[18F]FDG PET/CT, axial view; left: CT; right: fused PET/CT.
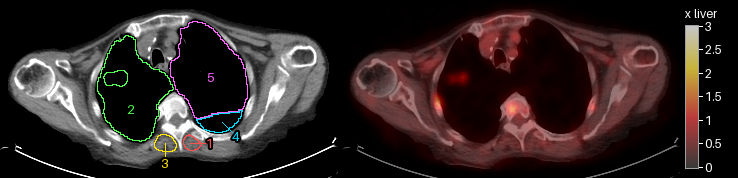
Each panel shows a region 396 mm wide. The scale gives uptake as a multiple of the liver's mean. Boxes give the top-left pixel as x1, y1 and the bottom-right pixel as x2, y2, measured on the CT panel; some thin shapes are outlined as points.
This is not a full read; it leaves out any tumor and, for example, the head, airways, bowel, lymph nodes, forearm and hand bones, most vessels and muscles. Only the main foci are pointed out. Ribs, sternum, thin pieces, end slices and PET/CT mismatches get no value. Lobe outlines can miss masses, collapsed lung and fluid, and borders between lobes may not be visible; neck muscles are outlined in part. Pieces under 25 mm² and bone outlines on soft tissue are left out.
Chest.
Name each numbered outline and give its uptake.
1: left paraspinal muscles
2: upper lobe of the right lung, about 0.1 x liver
3: right paraspinal muscles, about 0.4 x liver
4: lower lobe of the left lung
5: upper lobe of the left lung, about 0.1 x liver
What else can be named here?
Left humerus: x1=282 y1=46 x2=316 y2=68; about 0.4 x liver
Right humerus: x1=15 y1=59 x2=55 y2=96; about 0.2 x liver
Left scapula: outline 279,66 288,74 281,95 268,105 261,124 253,134 242,139 241,135 247,133 264,112 270,89 281,75
Right scapula: outline 57,81 71,91 72,104 78,118 94,129 102,139 109,141 108,145 85,129 58,100 47,98 46,95 and x1=56 y1=60 x2=68 y2=69; about 0.4 x liver
Sternum: x1=136 y1=14 x2=183 y2=32
Vertebrae (parts of three levels): x1=164 y1=93 x2=181 y2=105 and x1=165 y1=102 x2=186 y2=120 and x1=181 y1=123 x2=188 y2=128 and x1=163 y1=124 x2=185 y2=148 and x1=192 y1=131 x2=203 y2=140
Right ribs: x1=91 y1=62 x2=101 y2=81 and x1=93 y1=102 x2=100 y2=116 and x1=159 y1=106 x2=163 y2=117 and x1=106 y1=130 x2=121 y2=140
Left ribs: x1=220 y1=33 x2=236 y2=50 and x1=246 y1=66 x2=252 y2=81 and x1=245 y1=97 x2=252 y2=116 and outline 191,121 198,128 208,133 228,133 230,137 223,140 205,138 192,126